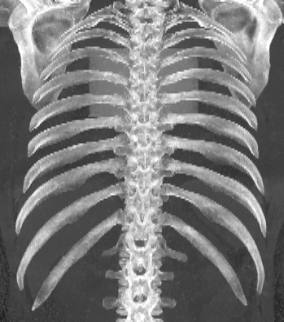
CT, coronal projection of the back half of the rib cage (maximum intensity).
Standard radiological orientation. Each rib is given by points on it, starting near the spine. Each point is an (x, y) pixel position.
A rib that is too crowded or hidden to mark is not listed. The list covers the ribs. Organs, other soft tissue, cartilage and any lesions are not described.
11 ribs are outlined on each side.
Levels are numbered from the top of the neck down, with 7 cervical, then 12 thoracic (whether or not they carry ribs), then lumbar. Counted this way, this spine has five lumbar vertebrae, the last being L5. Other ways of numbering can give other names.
Right 1st rib: (117, 11) (96, 14)
Left 1st rib: (176, 10) (196, 10)
Right 2nd rib: (117, 21)
Left 2nd rib: (176, 19)
Right 3rd rib: (117, 37) (97, 32)
Left 3rd rib: (176, 37) (197, 31)
Right 4th rib: (116, 56) (96, 50) (74, 55)
Left 4th rib: (174, 57) (195, 51) (216, 55)
Right 5th rib: (114, 76) (94, 74) (72, 78)
Left 5th rib: (173, 77) (194, 72) (214, 76)
Right 6th rib: (114, 98) (93, 98) (72, 103)
Left 6th rib: (172, 97) (193, 94) (214, 99)
Right 7th rib: (114, 121) (93, 122) (73, 128)
Left 7th rib: (172, 117) (193, 117) (214, 124)
Right 8th rib: (115, 141) (94, 146) (73, 154)
Left 8th rib: (173, 141) (194, 145) (215, 152)
Right 9th rib: (115, 164) (94, 167) (73, 179)
Left 9th rib: (173, 164) (194, 171) (214, 181)
Right 10th rib: (114, 188) (93, 198) (71, 213)
Left 10th rib: (173, 189) (193, 198) (213, 211)
Right 11th rib: (113, 219) (91, 238) (69, 258)
Left 11th rib: (171, 220) (191, 236) (211, 253)